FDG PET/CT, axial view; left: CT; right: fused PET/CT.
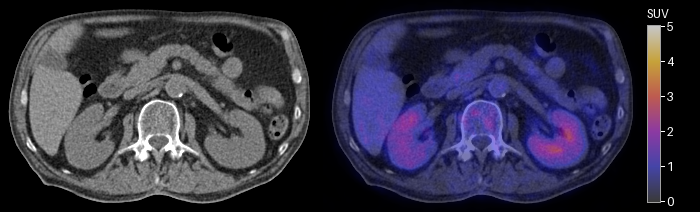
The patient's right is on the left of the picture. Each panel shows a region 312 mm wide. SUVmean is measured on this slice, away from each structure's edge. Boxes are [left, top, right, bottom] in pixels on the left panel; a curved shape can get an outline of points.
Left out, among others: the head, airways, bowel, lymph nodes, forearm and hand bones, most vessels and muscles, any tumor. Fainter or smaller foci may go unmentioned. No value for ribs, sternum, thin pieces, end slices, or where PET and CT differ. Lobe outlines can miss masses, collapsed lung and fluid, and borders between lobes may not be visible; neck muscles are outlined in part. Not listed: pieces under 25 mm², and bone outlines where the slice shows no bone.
The slice passes through the abdomen.
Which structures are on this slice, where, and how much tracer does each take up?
[{"structure": "gallbladder", "location": "[40, 47, 66, 68]", "uptake": "SUVmean 0.7"}, {"structure": "left kidney", "location": "[204, 109, 265, 168]", "uptake": "SUVmean 1.7"}, {"structure": "right kidney", "location": "[64, 103, 113, 168]", "uptake": "SUVmean 1.5"}, {"structure": "liver", "location": "[29, 64, 82, 154] and [47, 26, 82, 52] and [97, 29, 126, 36]", "uptake": "SUVmean 0.9"}, {"structure": "pancreas", "location": "outline 171,44 190,46 210,61 214,71 206,74 186,57 172,54 163,60 162,68 150,79 126,85 124,78 141,57", "uptake": "SUVmean 0.8"}, {"structure": "aorta", "location": "[164, 75, 185, 96]", "uptake": "SUVmean 0.9"}, {"structure": "inferior vena cava", "location": "[124, 84, 145, 99]"}, {"structure": "left deep back muscles", "location": "[166, 157, 226, 191]", "uptake": "SUVmean 0.5"}, {"structure": "right deep back muscles", "location": "[92, 160, 153, 191]", "uptake": "SUVmean 0.5"}, {"structure": "left psoas", "location": "[184, 115, 193, 139]"}, {"structure": "right psoas", "location": "[123, 117, 133, 140]"}, {"structure": "vertebra", "location": "[118, 100, 197, 157]", "uptake": "SUVmean 1.2"}, {"structure": "right ribs", "location": "[21, 92, 25, 100] and [27, 137, 34, 149]"}, {"structure": "left ribs", "location": "[294, 73, 300, 82] and [295, 107, 299, 117] and [280, 143, 287, 152]"}]